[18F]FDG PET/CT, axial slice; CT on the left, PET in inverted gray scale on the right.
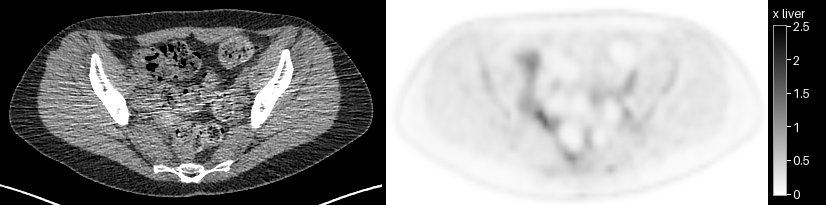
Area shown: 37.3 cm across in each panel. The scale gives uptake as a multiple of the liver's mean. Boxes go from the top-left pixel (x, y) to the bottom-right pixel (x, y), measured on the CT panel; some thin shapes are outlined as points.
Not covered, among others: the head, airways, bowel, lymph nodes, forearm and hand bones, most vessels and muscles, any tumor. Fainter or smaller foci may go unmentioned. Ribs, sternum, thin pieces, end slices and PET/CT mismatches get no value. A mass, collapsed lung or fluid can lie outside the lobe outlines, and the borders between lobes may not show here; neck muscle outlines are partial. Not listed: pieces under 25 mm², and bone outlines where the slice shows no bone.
Pelvis.
The left external iliac artery is at (242, 67) to (248, 74). Right external iliac artery at (135, 67) to (141, 75). Left external iliac vein at (235, 73) to (245, 88). The right external iliac vein is at (137, 75) to (147, 85). The left gluteus maximus is at outline (334, 99) (330, 123) (321, 132) (245, 171) (232, 171) (235, 163) (266, 139) (305, 121), about 0.2 x liver. Right gluteus maximus outline (45, 109) (117, 141) (141, 156) (154, 174) (140, 174) (113, 158) (69, 142) (48, 125): about 0.2 x liver. Left gluteus medius, outline (314, 39) (327, 53) (336, 94) (313, 114) (271, 128) (275, 116) (302, 89) (311, 74) (308, 44), about 0.2 x liver. Right gluteus medius outline (63, 44) (70, 47) (68, 75) (71, 85) (93, 114) (114, 130) (114, 134) (43, 106) (41, 84) (49, 59): about 0.2 x liver. The left gluteus minimus is at (282, 44) to (308, 101), about 0.2 x liver. Right gluteus minimus, outline (77, 46) (85, 50) (88, 81) (102, 102) (105, 114) (83, 97) (75, 83) (72, 61), about 0.3 x liver. The left iliopsoas muscle is at (246, 30) to (291, 89), about 0.3 x liver. Right iliopsoas muscle, (92, 37) to (134, 94), about 0.3 x liver. Left iliac bone outline (286, 49) (293, 69) (287, 88) (274, 101) (261, 125) (252, 128) (255, 96) (279, 68) (280, 56): about 0.4 x liver. Right iliac bone, (89, 53) to (128, 125), about 0.4 x liver. Sacrum outline (229, 159) (231, 163) (227, 171) (206, 172) (197, 182) (183, 182) (179, 175) (171, 171) (154, 171) (154, 166) (160, 164) (171, 169) (182, 164) (199, 164) (205, 170) (210, 170): about 0.5 x liver.